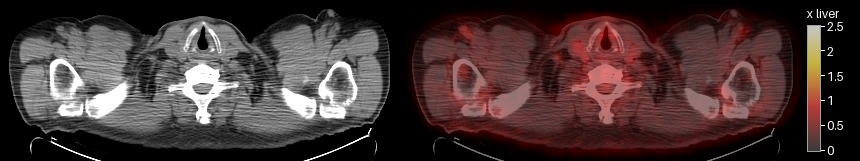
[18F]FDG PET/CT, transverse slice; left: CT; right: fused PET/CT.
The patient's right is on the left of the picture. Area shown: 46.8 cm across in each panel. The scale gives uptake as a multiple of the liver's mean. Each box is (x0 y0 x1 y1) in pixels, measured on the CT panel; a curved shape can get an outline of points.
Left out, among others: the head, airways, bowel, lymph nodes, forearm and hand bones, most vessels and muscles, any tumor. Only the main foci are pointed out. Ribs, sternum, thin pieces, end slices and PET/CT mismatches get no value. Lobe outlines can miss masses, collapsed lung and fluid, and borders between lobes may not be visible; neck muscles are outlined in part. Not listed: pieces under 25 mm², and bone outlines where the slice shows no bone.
Lower neck.
Outlined structures:
- Left paraspinal muscles (part): (210 96 232 120); about 0.4 x liver
- Right paraspinal muscles (part): (170 96 194 118); about 0.4 x liver
- Left clavicle: (284 90 315 116)
- Right clavicle: (85 84 125 116); about 0.3 x liver
- Left humerus: (319 61 356 107); about 0.2 x liver
- Right humerus: (50 58 82 103); about 0.3 x liver
- Left scapula: (319 99 344 117)
- Right scapula: (59 96 83 115)
- Cervical vertebrae (parts of two levels): (186 64 217 76) and outline 215,74 222,74 226,82 232,82 235,86 222,89 209,101 205,109 209,115 208,122 202,123 197,119 198,106 193,99 180,89 169,90 169,86 178,84 183,75 209,78